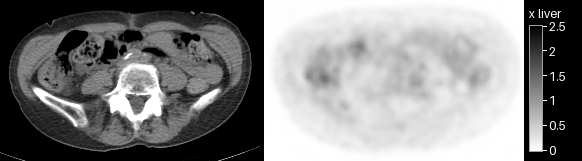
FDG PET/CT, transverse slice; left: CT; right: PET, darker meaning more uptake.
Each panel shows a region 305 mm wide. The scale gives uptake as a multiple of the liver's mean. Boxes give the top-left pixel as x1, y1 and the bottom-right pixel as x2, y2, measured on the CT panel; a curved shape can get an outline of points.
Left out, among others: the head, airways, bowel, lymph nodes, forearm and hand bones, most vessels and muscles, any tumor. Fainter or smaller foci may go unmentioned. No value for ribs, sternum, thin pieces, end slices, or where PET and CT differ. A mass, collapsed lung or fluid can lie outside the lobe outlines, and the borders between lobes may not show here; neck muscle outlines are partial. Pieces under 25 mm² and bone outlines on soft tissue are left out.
Level of the iliac crests.
Anatomy and uptake:
- Left common iliac artery: x1=141 y1=53 x2=150 y2=61
- Right common iliac artery: x1=124 y1=49 x2=139 y2=58
- Left iliac vein: x1=130 y1=58 x2=138 y2=62
- Right iliac vein: x1=117 y1=60 x2=123 y2=66
- Left deep back muscles: x1=143 y1=110 x2=187 y2=141; mean uptake 0.3 times the liver's
- Right deep back muscles: x1=90 y1=111 x2=131 y2=143; mean uptake 0.3 times the liver's
- Left psoas: x1=160 y1=64 x2=184 y2=89; mean uptake 0.4 times the liver's
- Right psoas: x1=81 y1=68 x2=111 y2=93; mean uptake 0.3 times the liver's
- Left ilium: x1=193 y1=89 x2=219 y2=107
- Right ilium: outline 36,87 58,99 79,105 86,122 74,125 64,113 41,100 33,90; mean uptake 0.5 times the liver's
- Vertebra: x1=104 y1=64 x2=165 y2=129; mean uptake 0.7 times the liver's